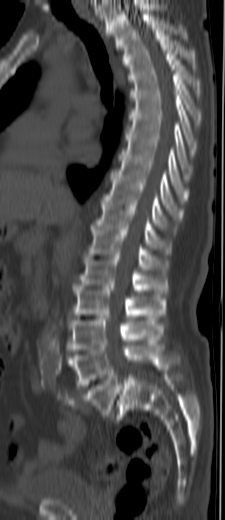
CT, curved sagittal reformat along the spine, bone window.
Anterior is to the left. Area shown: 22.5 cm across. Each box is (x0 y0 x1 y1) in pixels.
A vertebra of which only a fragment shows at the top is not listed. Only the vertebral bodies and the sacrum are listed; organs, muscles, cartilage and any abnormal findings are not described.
[{"structure": "T1", "location": "(101 3 124 26)"}, {"structure": "T2", "location": "(114 23 131 41)"}, {"structure": "T3", "location": "(124 39 142 56)"}, {"structure": "T4", "location": "(130 55 153 74)"}, {"structure": "T5", "location": "(134 75 158 94)"}, {"structure": "T6", "location": "(135 95 160 114)"}, {"structure": "T7", "location": "(129 115 160 139)"}, {"structure": "T8", "location": "(124 140 156 159)"}, {"structure": "T9", "location": "(116 160 150 184)"}, {"structure": "T10", "location": "(105 185 141 204)"}, {"structure": "T11", "location": "(98 205 133 229)"}, {"structure": "T12", "location": "(90 230 123 254)"}, {"structure": "L1", "location": "(83 260 115 284)"}, {"structure": "L2", "location": "(75 290 109 314)"}, {"structure": "L3", "location": "(71 320 106 349)"}, {"structure": "L4", "location": "(74 350 111 384)"}, {"structure": "L5", "location": "(88 378 120 411)"}, {"structure": "sacrum and coccyx", "location": "(117 375 198 504)"}]